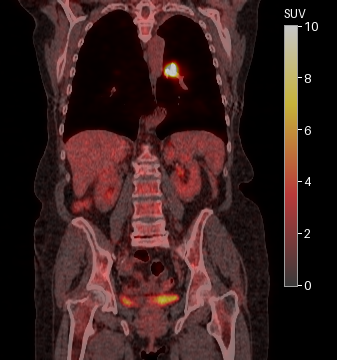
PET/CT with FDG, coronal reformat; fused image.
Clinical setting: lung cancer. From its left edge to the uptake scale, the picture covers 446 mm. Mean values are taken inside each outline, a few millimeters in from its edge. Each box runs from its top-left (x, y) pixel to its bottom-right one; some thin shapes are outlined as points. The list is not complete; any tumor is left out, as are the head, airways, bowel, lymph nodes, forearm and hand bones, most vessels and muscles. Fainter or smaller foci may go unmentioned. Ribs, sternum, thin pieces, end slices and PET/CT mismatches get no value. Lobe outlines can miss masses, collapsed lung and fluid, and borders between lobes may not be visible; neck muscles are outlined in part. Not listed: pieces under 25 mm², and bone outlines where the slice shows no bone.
The plane lies in the back part of the trunk.
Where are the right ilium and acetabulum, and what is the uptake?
Outline (73, 217) (83, 217) (91, 227) (98, 245) (109, 253) (111, 263) (108, 280) (115, 300) (115, 314) (111, 310) (104, 310) (104, 296) (99, 291) (90, 291) (87, 288) (87, 281) (92, 273) (92, 249) (85, 237) (85, 232) (71, 224); SUVmean about 1.9.
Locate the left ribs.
At (164, 4) to (193, 14) and (200, 21) to (205, 27) and (205, 34) to (211, 40) and (209, 45) to (213, 51) and (212, 58) to (217, 66) and (216, 75) to (220, 85) and (222, 96) to (225, 106) and (225, 116) to (229, 125) and (226, 141) to (229, 151) and (223, 169) to (227, 175).
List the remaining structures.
Urinary bladder: (159, 294) to (177, 303); peak SUV 7.7 in this picture
Left gluteus medius: (205, 216) to (239, 286); SUVmean about 0.7
Right scapula: outline (57, 0) (67, 0) (67, 5) (72, 14) (75, 17) (84, 17) (84, 20) (77, 21) (70, 28) (64, 65) (59, 80) (56, 72) (57, 60) (65, 48) (70, 24) (63, 7); SUVmean about 1.4
Right ribs: (101, 4) to (125, 12) and (85, 22) to (91, 31) and (78, 39) to (82, 46) and (73, 54) to (77, 61) and (70, 67) to (74, 76) and (67, 84) to (70, 95) and (62, 105) to (66, 113) and (59, 124) to (63, 134) and (60, 150) to (64, 158) and (66, 172) to (69, 179)
Spleen: (170, 129) to (224, 173); SUVmean about 1.9, similar to the liver
Right inferior pubic (ischiopubic) ramus and ischium: (120, 321) to (128, 335)
Right psoas: (109, 174) to (131, 237); SUVmean about 0.7
Left femur: (202, 289) to (238, 359); SUVmean about 1.4
Vertebrae (parts of 9 levels): (137, 0) to (153, 6) and outline (126, 4) (139, 7) (142, 19) (148, 18) (150, 7) (156, 7) (159, 4) (163, 6) (161, 10) (153, 13) (153, 21) (151, 23) (150, 21) (137, 21) (136, 13) (129, 12) and (139, 24) to (152, 36) and (141, 37) to (147, 40) and (137, 146) to (155, 160) and (134, 163) to (159, 177) and (132, 180) to (161, 196) and (132, 201) to (162, 216) and (132, 219) to (166, 235); SUVmean about 2.4
Right deep back muscles: (125, 0) to (138, 5)
Liver: (66, 129) to (125, 198); SUVmean about 2.1
Left scapula: outline (216, 4) (218, 6) (219, 21) (222, 26) (225, 26) (229, 36) (229, 57) (222, 44) (216, 24) (210, 18) (203, 16) (200, 10); SUVmean about 1.6
Sacrum: (131, 234) to (167, 246) and (177, 246) to (182, 254); SUVmean about 2.0
Right lower lobe: (63, 41) to (150, 140); SUVmean about 0.3, well below the liver
Right gluteus minimus: outline (85, 251) (89, 251) (91, 255) (91, 273) (84, 288) (70, 295) (82, 275); SUVmean about 0.8
Left gluteus minimus: outline (205, 251) (211, 269) (215, 272) (215, 275) (221, 283) (220, 288) (214, 286) (207, 271) (204, 263); SUVmean about 0.7
Left upper lobe: (157, 15) to (209, 59); SUVmean about 0.4, well below the liver
Left kidney: (164, 146) to (200, 201); SUVmean about 2.4, similar to the liver
Right femur: (67, 289) to (103, 359); SUVmean about 1.5
Right adrenal gland: (125, 142) to (129, 155)
Right iliopsoas: (94, 227) to (111, 248)
Left deep back muscles: (151, 0) to (163, 3)
Left ilium, acetabulum and ischium: outline (203, 208) (210, 208) (211, 210) (203, 225) (200, 246) (203, 267) (210, 281) (210, 288) (204, 294) (202, 305) (190, 310) (180, 324) (180, 329) (177, 333) (174, 333) (174, 322) (179, 317) (184, 316) (186, 292) (191, 276) (191, 270) (184, 260) (186, 256) (184, 249); SUVmean about 1.9
Left psoas: (162, 169) to (180, 218); SUVmean about 0.8
Left lower lobe: (156, 54) to (225, 141) and (164, 56) to (168, 59); SUVmean about 0.4, well below the liver
Right kidney: (94, 169) to (121, 211); SUVmean about 2.2, similar to the liver
Right gluteus medius: (54, 227) to (83, 299); SUVmean about 0.8
Right upper lobe: (75, 11) to (138, 72); SUVmean about 0.3, well below the liver
Aorta: (148, 36) to (164, 76) and (144, 109) to (164, 128); SUVmean about 1.7, below the liver
Focal uptake in the left lung field, in or next to the left lower lobe, at (163, 62) to (181, 80): peak over SUV 10, where the scale ends.
There is also increased uptake at (121, 298) to (130, 305) (peak SUV 5.8 in this picture), outside the named organs.